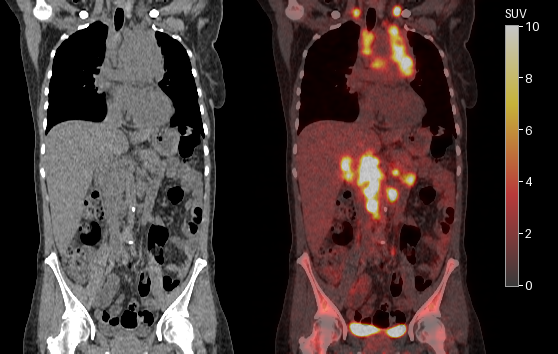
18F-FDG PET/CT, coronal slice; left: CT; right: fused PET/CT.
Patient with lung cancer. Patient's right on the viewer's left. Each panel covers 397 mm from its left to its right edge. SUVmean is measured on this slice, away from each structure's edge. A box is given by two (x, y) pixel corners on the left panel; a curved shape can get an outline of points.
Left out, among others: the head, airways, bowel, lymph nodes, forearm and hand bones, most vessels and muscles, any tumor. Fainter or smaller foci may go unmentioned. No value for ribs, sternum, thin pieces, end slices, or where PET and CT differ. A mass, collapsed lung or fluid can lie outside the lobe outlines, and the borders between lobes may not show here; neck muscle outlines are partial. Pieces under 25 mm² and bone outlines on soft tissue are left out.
The plane lies in the middle of the trunk.
The liver is at (44, 120)-(128, 252) and (132, 129)-(157, 141). Left lower lobe, (170, 97)-(203, 136), SUVmean 0.4. The right lower lobe is at (45, 90)-(105, 132), SUVmean 0.4. The right middle lobe is at (49, 79)-(103, 102), SUVmean 0.5. Left upper lobe, (155, 32)-(197, 104), SUVmean 0.5. Right upper lobe (50, 22)-(106, 83): SUVmean 0.3. Pancreas, (140, 148)-(159, 166), SUVmean 2.0. The stomach is at (151, 127)-(179, 154), SUVmean 1.4. Left thyroid lobe: (125, 0)-(130, 18). The myocardium is at outline (147, 88) (156, 88) (169, 97) (173, 111) (166, 123) (158, 124) (157, 126) (140, 126) (132, 121) (132, 114) (142, 122) (157, 122) (165, 115) (165, 101) (160, 96) (146, 93), SUVmean 1.0. Left atrium, (112, 84)-(143, 113), SUVmean 1.4. Right atrium (108, 99)-(120, 115): SUVmean 1.4. The left ventricle is at (133, 94)-(165, 121), SUVmean 1.2. The aorta is at (119, 41)-(157, 65) and (125, 163)-(135, 209) and (130, 215)-(131, 220), SUVmean 1.4 outside the focus. Right iliac or femoral artery at (105, 260)-(114, 274) and (93, 290)-(98, 297). Left iliac or femoral vein: (120, 245)-(129, 263) and (155, 300)-(157, 306). The right iliac or femoral vein is at (109, 247)-(118, 261) and (91, 298)-(96, 306). The inferior vena cava is at (102, 161)-(119, 246) and (102, 111)-(121, 134), SUVmean 1.3 outside the focus. The pulmonary artery is at (106, 67)-(128, 78) and (134, 66)-(143, 76), SUVmean 1.8. The left gluteus medius is at (196, 272)-(213, 327), SUVmean 0.7. The right gluteus medius is at (37, 268)-(53, 338), SUVmean 0.7. The left gluteus minimus is at (189, 283)-(202, 329), SUVmean 0.8. Right gluteus minimus (50, 279)-(63, 331): SUVmean 0.7. Left iliopsoas outline (149, 257) (153, 258) (159, 268) (162, 286) (166, 292) (176, 287) (192, 272) (187, 286) (166, 308) (158, 306) (154, 297) (151, 279) (147, 271): SUVmean 0.8. Right iliopsoas outline (104, 240) (107, 240) (108, 250) (103, 280) (89, 304) (83, 306) (67, 286) (62, 273) (76, 285) (84, 287) (90, 276) (94, 255): SUVmean 0.8. Left hip bone outline (196, 258) (203, 258) (206, 263) (196, 273) (195, 280) (190, 288) (190, 295) (186, 305) (188, 316) (173, 317) (166, 325) (160, 328) (160, 340) (158, 340) (156, 334) (158, 320) (161, 319) (166, 309) (188, 286): SUVmean 2.8. Right hip bone outline (52, 251) (56, 255) (57, 267) (66, 286) (89, 315) (94, 328) (92, 340) (90, 333) (81, 321) (62, 317) (66, 310) (62, 290) (53, 268) (45, 261) (45, 258): SUVmean 2.8. Left clavicle: (150, 9)-(157, 18). Right clavicle: (80, 11)-(87, 18). The left femur is at (163, 317)-(193, 353), SUVmean 1.2. Right femur (47, 317)-(88, 353): SUVmean 1.9. The right humerus is at (34, 0)-(51, 20), SUVmean 1.2. Right ribs: (78, 24)-(87, 29) and (61, 34)-(67, 38) and (51, 49)-(54, 55) and (47, 69)-(51, 78) and (44, 88)-(47, 95) and (44, 101)-(47, 108) and (43, 118)-(46, 128) and (41, 144)-(43, 153) and (41, 169)-(43, 175). Left ribs at (152, 24)-(162, 31) and (172, 36)-(180, 40) and (187, 49)-(190, 55) and (191, 67)-(195, 76) and (197, 88)-(200, 95) and (200, 105)-(203, 113) and (203, 124)-(207, 132) and (204, 146)-(207, 154) and (205, 165)-(207, 173).
Increased uptake at the edge of the inferior vena cava covers (87, 150)-(132, 220) (peak above SUV 10, the top of the scale). A focus of increased uptake lies in the lower neck, left of the midline, next to the left clavicle, at (140, 6)-(150, 16); peak above SUV 10, the top of the scale. Increased uptake at the edge of the aorta covers (131, 21)-(162, 78) (peak above SUV 10, the top of the scale). Focal uptake in the lower neck or upper chest, right of the midline, at (98, 7)-(109, 18): peak SUV 9.9 in this picture. A focus of increased uptake lies in the chest, near the midline, next to the aorta and the right upper lobe, at (108, 28)-(123, 57); peak SUV 8.1 in this picture. There is a focus of increased uptake in the chest, near the midline, next to the aorta and the pulmonary artery (peak SUV 7.2 in this picture), at (117, 58)-(135, 68).
Further areas of uptake in the abdomen or pelvis: (96, 322)-(153, 336), (140, 169)-(163, 186) and (133, 187)-(145, 203); highest among them: peak above SUV 10, the top of the scale.